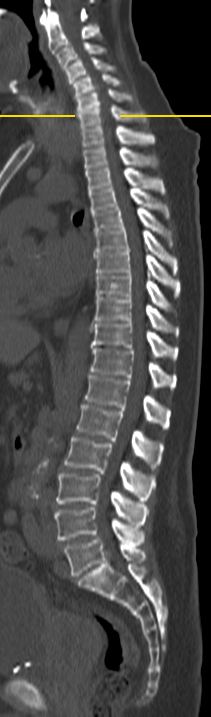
Sagittal CT along the spine; the yellow line, broken over the vertebra, marks the level of the next picture.
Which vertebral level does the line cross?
The slice is at C7.
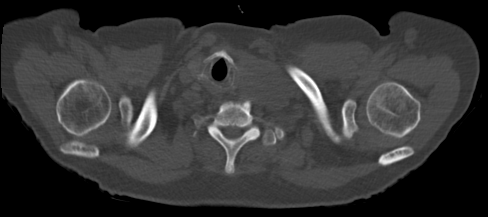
CT, axial slice, bone window.
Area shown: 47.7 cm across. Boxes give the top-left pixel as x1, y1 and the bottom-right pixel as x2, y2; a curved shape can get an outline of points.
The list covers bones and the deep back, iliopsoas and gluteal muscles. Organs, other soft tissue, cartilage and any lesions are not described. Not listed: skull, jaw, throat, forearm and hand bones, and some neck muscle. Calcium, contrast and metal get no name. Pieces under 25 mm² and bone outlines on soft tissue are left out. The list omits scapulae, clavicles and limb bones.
On this slice:
- C7 vertebra: outline 227,103 249,103 252,119 246,126 218,126 222,135 227,139 237,139 252,127 258,129 258,137 245,142 235,153 232,172 226,172 224,147 209,134 205,125 196,128 192,119 193,115 202,118 215,115 219,107
- Part of T1: x1=262 y1=130 x2=275 y2=145
- Left 1st rib: x1=274 y1=127 x2=283 y2=137
- Left deep back muscles (part): x1=240 y1=142 x2=271 y2=169
- Right deep back muscles (part): x1=194 y1=139 x2=223 y2=166